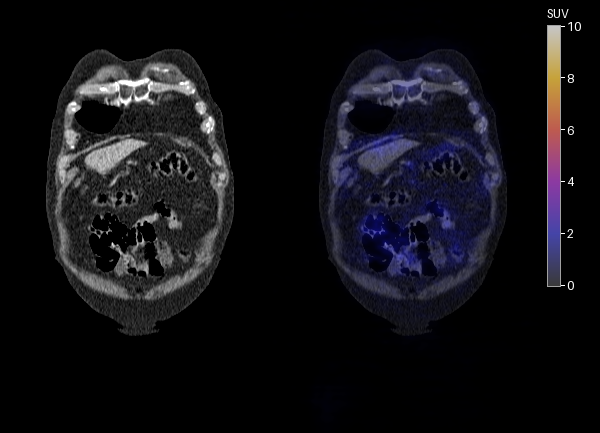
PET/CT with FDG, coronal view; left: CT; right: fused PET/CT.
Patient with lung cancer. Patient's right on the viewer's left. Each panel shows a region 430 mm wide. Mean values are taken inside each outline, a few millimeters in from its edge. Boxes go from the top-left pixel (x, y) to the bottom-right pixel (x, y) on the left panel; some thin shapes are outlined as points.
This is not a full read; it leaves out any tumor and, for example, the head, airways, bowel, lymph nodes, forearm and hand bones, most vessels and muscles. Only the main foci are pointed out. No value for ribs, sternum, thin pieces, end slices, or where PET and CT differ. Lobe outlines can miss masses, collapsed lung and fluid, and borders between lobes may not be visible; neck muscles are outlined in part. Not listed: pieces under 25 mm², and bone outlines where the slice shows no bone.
The plane lies in the front part of the trunk.
On this slice:
- Liver: (84, 139) to (145, 173) and (74, 178) to (80, 186)
- Right middle lobe: (75, 103) to (118, 132); SUVmean about 0.1
- Right upper lobe: (82, 103) to (88, 104)
- Sternum: (117, 79) to (151, 102)